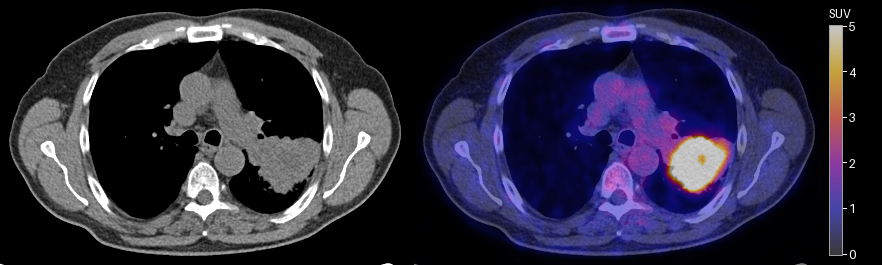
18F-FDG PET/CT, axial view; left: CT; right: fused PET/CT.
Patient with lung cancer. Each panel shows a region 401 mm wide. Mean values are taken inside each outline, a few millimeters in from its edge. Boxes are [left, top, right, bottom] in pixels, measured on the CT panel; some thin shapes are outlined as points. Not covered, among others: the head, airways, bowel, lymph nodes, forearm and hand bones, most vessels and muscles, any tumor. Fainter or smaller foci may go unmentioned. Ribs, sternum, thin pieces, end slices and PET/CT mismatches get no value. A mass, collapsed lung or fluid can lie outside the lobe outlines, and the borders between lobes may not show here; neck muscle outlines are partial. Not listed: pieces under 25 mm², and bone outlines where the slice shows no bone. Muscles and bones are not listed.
The slice passes through the chest.
Left lower lobe [231, 168, 297, 213]: SUVmean 0.7. The right lower lobe is at [114, 148, 196, 217], SUVmean 0.5. Left upper lobe [220, 43, 322, 139]: SUVmean 0.5. Right upper lobe [89, 43, 216, 197]: SUVmean 0.4. Aorta [180, 72, 211, 107] and [214, 143, 245, 176]: SUVmean 1.6. The pulmonary artery is at [212, 81, 254, 150], SUVmean 1.5.
An area of increased uptake lies in the chest, left of the midline, next to the left lower lobe, covering [253, 135, 314, 192]; peak above SUV 5, the top of the scale.